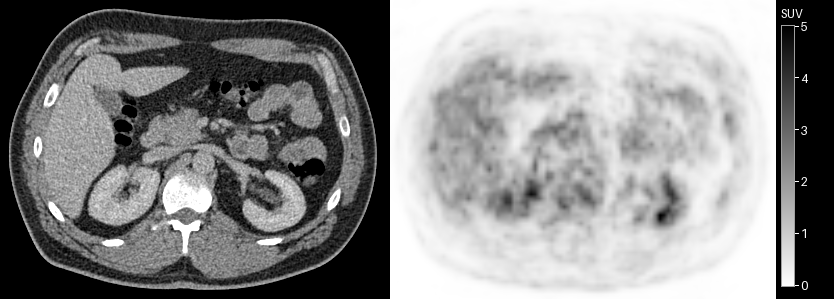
FDG PET/CT, axial slice; left: CT; right: PET, darker meaning more uptake.
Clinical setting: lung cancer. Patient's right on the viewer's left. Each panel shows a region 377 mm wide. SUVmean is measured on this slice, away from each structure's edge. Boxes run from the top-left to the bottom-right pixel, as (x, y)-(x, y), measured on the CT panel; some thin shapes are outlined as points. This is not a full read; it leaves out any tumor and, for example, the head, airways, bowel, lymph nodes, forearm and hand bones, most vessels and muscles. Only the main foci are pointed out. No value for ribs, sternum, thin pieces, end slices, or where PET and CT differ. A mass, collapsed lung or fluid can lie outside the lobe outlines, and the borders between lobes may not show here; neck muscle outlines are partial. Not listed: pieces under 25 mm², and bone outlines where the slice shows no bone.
Abdominal level.
Gallbladder, (95, 86)-(122, 114), SUVmean about 1.5. Left kidney, (243, 171)-(305, 231), SUVmean about 2.0. Right kidney (89, 165)-(158, 225): SUVmean about 2.3. The liver is at outline (96, 54) (114, 57) (123, 71) (144, 66) (172, 66) (185, 69) (186, 73) (140, 96) (127, 93) (123, 88) (92, 86) (95, 99) (111, 120) (114, 154) (108, 165) (89, 183) (80, 213) (70, 217) (56, 204) (44, 173) (44, 135) (67, 81) (79, 63), SUVmean about 1.9. Pancreas, (150, 109)-(200, 144), SUVmean about 2.0. Aorta, (192, 151)-(214, 173), SUVmean about 1.6. Inferior vena cava: (153, 146)-(177, 159). The left deep back muscles are at (192, 229)-(265, 273), SUVmean about 0.6. Right deep back muscles (104, 232)-(180, 268): SUVmean about 0.6. Vertebra (163, 180)-(211, 211) and (172, 222)-(198, 253): SUVmean about 2.5. The right ribs are at (44, 83)-(58, 105) and (35, 137)-(40, 156) and (49, 201)-(63, 219) and (102, 240)-(122, 245). Left ribs at (340, 117)-(349, 134) and (329, 189)-(340, 208) and (258, 238)-(282, 244).
On PET there is increased uptake at (268, 212)-(275, 220), in or next to the left kidney (peak over SUV 5, where the scale ends). On PET there is increased uptake at (137, 189)-(145, 195), in or next to the right kidney (peak SUV 4.7 in this picture).